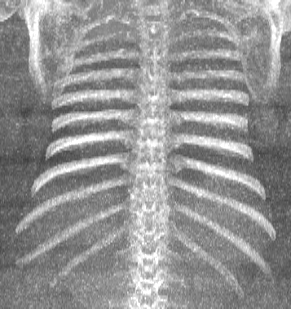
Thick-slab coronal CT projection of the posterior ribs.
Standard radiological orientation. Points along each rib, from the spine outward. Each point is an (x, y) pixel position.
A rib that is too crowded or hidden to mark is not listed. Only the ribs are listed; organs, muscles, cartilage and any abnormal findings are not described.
Right rib 1: (120, 9) (102, 16)
Left rib 1: (179, 9) (198, 7)
Right rib 2: (124, 20)
Left rib 2: (181, 18)
Right rib 3: (125, 35) (104, 38) (84, 44)
Left rib 3: (183, 35) (204, 32) (225, 35)
Right rib 4: (125, 53) (104, 56) (83, 60)
Left rib 4: (184, 56) (204, 53) (225, 54)
Right rib 5: (124, 72) (103, 75) (82, 76)
Left rib 5: (183, 75) (203, 73) (224, 74)
Right rib 6: (123, 94) (102, 95) (81, 96)
Left rib 6: (182, 95) (202, 93) (223, 95)
Right rib 7: (122, 115) (102, 116) (81, 119)
Left rib 7: (181, 116) (202, 116) (222, 119)
Right rib 8: (122, 135) (101, 137) (80, 141)
Left rib 8: (180, 139) (201, 140) (221, 145)
Right rib 9: (120, 159) (99, 160) (78, 167)
Left rib 9: (179, 161) (199, 165) (220, 173)
Right rib 10: (119, 181) (98, 187) (77, 195)
Left rib 10: (178, 182) (198, 192) (219, 200)
Right rib 11: (119, 206) (98, 216) (78, 226)
Left rib 11: (177, 206) (198, 217) (219, 230)
Right rib 12: (119, 232) (98, 246) (77, 259)
Left rib 12: (178, 234) (198, 250) (219, 266)